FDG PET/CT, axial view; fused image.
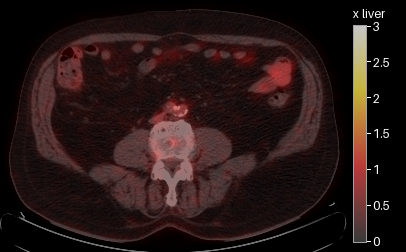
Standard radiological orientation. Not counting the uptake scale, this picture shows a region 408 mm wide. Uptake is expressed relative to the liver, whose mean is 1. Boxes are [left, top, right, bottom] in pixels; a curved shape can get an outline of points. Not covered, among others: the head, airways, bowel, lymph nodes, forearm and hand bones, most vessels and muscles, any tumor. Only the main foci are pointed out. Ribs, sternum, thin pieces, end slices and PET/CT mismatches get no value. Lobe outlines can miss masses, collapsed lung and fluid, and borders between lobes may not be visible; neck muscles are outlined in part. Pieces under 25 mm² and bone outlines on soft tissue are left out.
The slice passes through the abdomen.
| Structure | Location | Uptake |
|---|---|---|
| left common iliac artery | [177, 105, 186, 115] | - |
| right common iliac artery | [164, 103, 177, 112] | - |
| left paraspinal muscles | [179, 172, 228, 215] | about 0.2 x liver |
| right paraspinal muscles | [114, 179, 164, 214] | about 0.3 x liver |
| left psoas muscle | [196, 129, 228, 162] | about 0.2 x liver |
| right psoas muscle | [116, 130, 147, 166] | about 0.3 x liver |
| vertebrae (parts of two levels) | [150, 121, 193, 180] and [158, 169, 186, 205] | - |